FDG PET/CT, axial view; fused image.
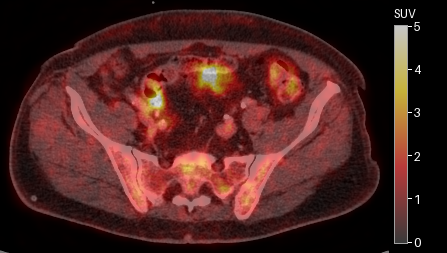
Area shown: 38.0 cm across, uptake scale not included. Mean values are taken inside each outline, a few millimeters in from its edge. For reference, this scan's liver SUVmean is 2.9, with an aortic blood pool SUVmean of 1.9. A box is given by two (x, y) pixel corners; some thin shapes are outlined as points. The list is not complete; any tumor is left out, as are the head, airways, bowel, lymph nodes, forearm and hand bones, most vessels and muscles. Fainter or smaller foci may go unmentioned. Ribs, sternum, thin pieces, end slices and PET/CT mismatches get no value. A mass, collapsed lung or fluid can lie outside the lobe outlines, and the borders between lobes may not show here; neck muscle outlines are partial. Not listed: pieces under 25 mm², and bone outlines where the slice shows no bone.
Pelvis.
Anatomy and uptake:
Left iliac artery: (241, 98)-(252, 106)
Right iliac artery: (127, 93)-(146, 109)
Left iliac vein: (218, 123)-(237, 137)
Right iliac vein: (138, 110)-(154, 126)
Left deep back muscles: (196, 206)-(228, 220); SUVmean about 0.7
Right deep back muscles: (155, 204)-(184, 220); SUVmean about 0.8
Left gluteus maximus: (258, 183)-(314, 217); SUVmean about 0.6
Right gluteus maximus: (42, 164)-(129, 215); SUVmean about 0.7
Left gluteus medius: outline (339, 110) (346, 110) (349, 115) (348, 148) (340, 162) (283, 188) (267, 191) (265, 187) (270, 176) (282, 161) (314, 141); SUVmean about 0.9
Right gluteus medius: (32, 101)-(115, 180); SUVmean about 0.9
Left gluteus minimus: (318, 98)-(337, 128)
Right gluteus minimus: outline (55, 92) (60, 92) (66, 98) (75, 122) (95, 143) (87, 142) (68, 129) (53, 100); SUVmean about 1.0
Left iliopsoas: (242, 87)-(318, 151); SUVmean about 1.0
Right iliopsoas: (68, 78)-(135, 142); SUVmean about 0.8
Left ilium: outline (327, 81) (337, 84) (338, 91) (321, 107) (317, 125) (278, 159) (264, 181) (254, 208) (248, 217) (238, 219) (233, 211) (235, 198) (247, 182) (256, 156) (275, 152) (292, 142) (309, 122); SUVmean about 1.9
Right ilium: outline (67, 87) (80, 96) (87, 115) (105, 135) (116, 143) (131, 147) (146, 203) (144, 211) (136, 209) (125, 194) (104, 146) (76, 122); SUVmean about 1.6
Sacrum: (135, 152)-(251, 211); SUVmean about 1.9
There is also increased uptake at (202, 67)-(216, 85) and (150, 93)-(161, 106) (highest among them: peak over SUV 5, where the scale ends), outside the named organs.